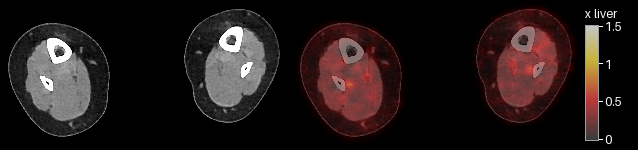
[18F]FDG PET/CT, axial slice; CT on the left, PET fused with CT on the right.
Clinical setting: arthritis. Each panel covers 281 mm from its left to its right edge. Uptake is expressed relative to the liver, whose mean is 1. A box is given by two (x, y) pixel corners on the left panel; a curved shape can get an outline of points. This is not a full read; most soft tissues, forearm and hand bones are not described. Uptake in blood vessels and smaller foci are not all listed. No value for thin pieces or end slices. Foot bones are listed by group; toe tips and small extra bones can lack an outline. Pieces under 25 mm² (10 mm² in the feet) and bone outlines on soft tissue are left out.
Lower legs.
| Structure | Location | Uptake |
|---|---|---|
| left fibula | (241, 61)-(252, 77) | - |
| right fibula | (40, 75)-(53, 91) | - |
| left tibia | (220, 26)-(243, 53) | about 0.1 x liver |
| right tibia | (46, 37)-(71, 63) | about 0.1 x liver |